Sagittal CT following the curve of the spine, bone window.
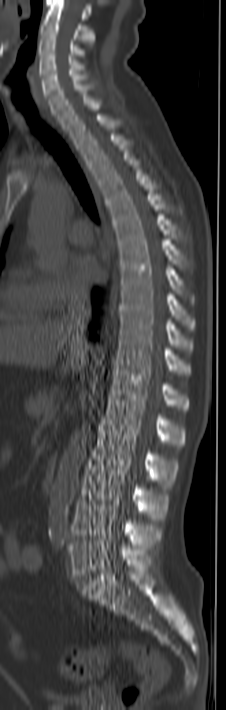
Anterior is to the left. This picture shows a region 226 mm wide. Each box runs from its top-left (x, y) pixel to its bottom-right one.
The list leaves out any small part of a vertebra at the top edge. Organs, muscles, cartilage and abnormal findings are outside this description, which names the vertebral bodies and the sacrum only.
The vertebral bodies shown are:
C2: (41, 0) to (63, 34) (only partly shown)
C3: (40, 35) to (55, 54)
C4: (40, 55) to (57, 74)
C5: (42, 75) to (58, 91)
C6: (49, 94) to (65, 110)
C7: (59, 109) to (77, 126)
T1: (70, 125) to (89, 144)
T2: (82, 143) to (100, 160)
T3: (92, 160) to (113, 180)
T4: (103, 179) to (124, 200)
T5: (110, 199) to (135, 219)
T6: (115, 220) to (143, 239)
T7: (121, 240) to (148, 264)
T8: (122, 265) to (151, 284)
T9: (122, 289) to (152, 309)
T10: (121, 313) to (152, 339)
T11: (118, 340) to (151, 369)
T12: (111, 370) to (148, 399)
L1: (105, 400) to (144, 430)
L2: (95, 430) to (135, 464)
L3: (84, 465) to (124, 499)
L4: (73, 505) to (114, 534)
L5: (70, 540) to (106, 574)
Sacrum and coccyx: (82, 570) to (198, 694)